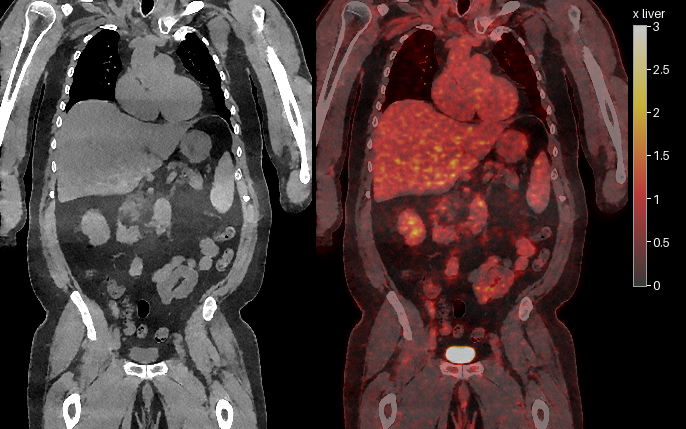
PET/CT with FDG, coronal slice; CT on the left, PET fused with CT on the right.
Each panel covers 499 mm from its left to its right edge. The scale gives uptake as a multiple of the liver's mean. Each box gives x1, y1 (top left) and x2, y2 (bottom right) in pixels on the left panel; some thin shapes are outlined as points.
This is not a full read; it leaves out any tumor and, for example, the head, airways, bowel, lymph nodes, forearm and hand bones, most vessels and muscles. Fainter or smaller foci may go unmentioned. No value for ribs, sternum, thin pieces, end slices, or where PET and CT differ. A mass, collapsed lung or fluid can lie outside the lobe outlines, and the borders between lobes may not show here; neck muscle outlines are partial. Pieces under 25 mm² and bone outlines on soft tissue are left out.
The plane lies in the middle of the trunk.
The left adrenal gland is at x1=170 y1=188 x2=173 y2=192. The urinary bladder is at x1=130 y1=346 x2=157 y2=363, peak above 3 times the liver's mean, the top of the scale. Right kidney x1=80 y1=210 x2=108 y2=244: mean uptake 1.3 times the liver's. The liver is at x1=57 y1=99 x2=187 y2=202, here 1.0 times the whole liver's mean. Right lower lobe: x1=65 y1=106 x2=69 y2=109. Right middle lobe x1=65 y1=70 x2=118 y2=107: mean uptake 0.2 times the liver's. Left upper lobe, outline 188,33 195,34 202,41 206,46 207,53 213,60 214,67 220,78 223,103 230,113 229,123 223,115 217,112 210,93 210,86 194,77 191,71 185,67 177,52 181,41 185,39 185,35, mean uptake 0.3 times the liver's. Right upper lobe, x1=73 y1=29 x2=120 y2=74, mean uptake 0.3 times the liver's. Pancreas, x1=168 y1=160 x2=202 y2=189 and x1=127 y1=193 x2=143 y2=220, mean uptake 0.5 times the liver's. The spleen is at x1=210 y1=151 x2=233 y2=212, mean uptake 0.8 times the liver's. The stomach is at x1=180 y1=129 x2=210 y2=160, mean uptake 0.8 times the liver's. Left thyroid lobe, x1=152 y1=0 x2=163 y2=14, mean uptake 0.7 times the liver's. Right thyroid lobe: x1=133 y1=0 x2=139 y2=10. Myocardium outline 169,74 185,75 195,81 201,89 201,98 203,99 201,100 199,112 193,118 184,122 171,122 164,118 155,103 154,93 167,112 177,118 191,114 196,107 197,94 193,86 187,80 176,80 171,84 165,84 163,78: mean uptake 0.9 times the liver's. Right atrium, x1=115 y1=69 x2=154 y2=119, mean uptake 0.8 times the liver's. Left ventricle, x1=154 y1=81 x2=196 y2=117, mean uptake 0.9 times the liver's. The aorta is at x1=131 y1=36 x2=155 y2=85, mean uptake 0.9 times the liver's. Left external iliac or femoral artery: x1=173 y1=333 x2=182 y2=340. Right external iliac artery at x1=113 y1=328 x2=118 y2=335. The left external iliac or femoral vein is at x1=174 y1=340 x2=182 y2=359. Right external iliac or femoral vein at x1=112 y1=334 x2=119 y2=350. Inferior vena cava: x1=132 y1=176 x2=139 y2=183. The portal and splenic vein is at x1=166 y1=171 x2=176 y2=182. Main pulmonary artery x1=155 y1=54 x2=172 y2=77: mean uptake 0.9 times the liver's. The left gluteus medius is at x1=220 y1=324 x2=229 y2=335. Right gluteus medius, x1=51 y1=308 x2=71 y2=357, mean uptake 0.3 times the liver's. The right gluteus minimus is at x1=72 y1=306 x2=82 y2=340, mean uptake 0.2 times the liver's. The left iliopsoas is at x1=185 y1=299 x2=209 y2=377, mean uptake 0.3 times the liver's. The right iliopsoas is at outline 83,298 89,299 98,306 111,330 111,347 98,360 95,377 85,385 80,382 80,374 84,366 96,362 96,329, mean uptake 0.3 times the liver's. Left pubic bone, x1=147 y1=361 x2=167 y2=378, mean uptake 0.6 times the liver's. Left ilium, x1=203 y1=296 x2=216 y2=319, mean uptake 0.4 times the liver's. Right ilium outline 74,290 80,296 90,316 90,323 94,330 92,339 87,335 87,326 83,322 79,308 70,297: mean uptake 0.3 times the liver's. Right pubic bone, x1=124 y1=361 x2=145 y2=378, mean uptake 0.6 times the liver's. Left clavicle, x1=159 y1=16 x2=176 y2=33 and x1=183 y1=0 x2=203 y2=14, mean uptake 0.4 times the liver's. The left femur is at x1=216 y1=398 x2=233 y2=428, mean uptake 0.2 times the liver's. Right femur, x1=63 y1=391 x2=79 y2=428, mean uptake 0.2 times the liver's. The left humerus is at outline 266,39 284,68 291,93 298,105 309,173 307,182 302,182 300,179 302,155 292,132 283,99 269,63 and x1=252 y1=5 x2=263 y2=32, mean uptake 0.2 times the liver's. The right humerus is at outline 32,0 47,0 54,10 54,18 50,27 42,34 31,53 6,120 0,144 0,106 2,96 9,80 16,53 23,39 26,24 25,14, mean uptake 0.2 times the liver's. The right scapula is at x1=62 y1=3 x2=71 y2=14, mean uptake 0.4 times the liver's. The right ribs are at x1=100 y1=24 x2=116 y2=30 and x1=83 y1=36 x2=91 y2=42 and x1=74 y1=51 x2=79 y2=59 and x1=68 y1=68 x2=73 y2=77 and x1=65 y1=85 x2=68 y2=93 and x1=60 y1=101 x2=64 y2=109 and x1=56 y1=118 x2=60 y2=125 and x1=51 y1=140 x2=55 y2=148 and x1=51 y1=161 x2=55 y2=170 and x1=49 y1=191 x2=53 y2=197. Left ribs at x1=174 y1=26 x2=194 y2=39 and x1=202 y1=39 x2=207 y2=44 and x1=213 y1=55 x2=217 y2=63 and x1=220 y1=71 x2=224 y2=80 and x1=224 y1=89 x2=228 y2=99 and x1=230 y1=106 x2=234 y2=114 and x1=233 y1=125 x2=237 y2=133 and x1=237 y1=148 x2=240 y2=155 and x1=235 y1=169 x2=241 y2=178 and x1=244 y1=196 x2=248 y2=200.
On PET there is increased uptake at x1=97 y1=231 x2=100 y2=233, in or next to the right kidney (peak uptake 2.2 times the liver's mean).